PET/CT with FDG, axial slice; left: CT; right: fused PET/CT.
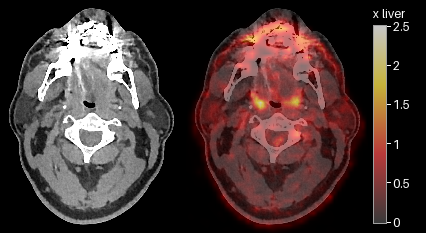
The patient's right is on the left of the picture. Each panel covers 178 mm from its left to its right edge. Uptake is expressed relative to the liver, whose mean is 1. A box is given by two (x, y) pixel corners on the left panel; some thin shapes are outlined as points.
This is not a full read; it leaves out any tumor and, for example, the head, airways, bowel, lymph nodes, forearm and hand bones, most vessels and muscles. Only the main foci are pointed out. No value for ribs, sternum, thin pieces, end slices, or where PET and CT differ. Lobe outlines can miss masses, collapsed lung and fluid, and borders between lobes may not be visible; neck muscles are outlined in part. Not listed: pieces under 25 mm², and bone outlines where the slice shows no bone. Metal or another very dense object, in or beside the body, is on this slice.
Level of the upper cervical spine.
The cervical vertebra is at (78, 112)-(105, 131) and outline (67, 116) (71, 120) (66, 126) (75, 128) (78, 140) (86, 147) (97, 145) (107, 132) (112, 133) (115, 140) (96, 150) (88, 161) (84, 161) (81, 151) (64, 138) (64, 130) (59, 126) (59, 122) and (112, 119)-(123, 127), mean uptake 0.5 times the liver's.
Focal uptake at the level of the upper neck, right of the midline, in front of the spine, at (69, 97)-(78, 108): peak uptake 2.3 times the liver's mean. Focal uptake at the level of the upper neck, left of the midline, in front of the spine, at (104, 98)-(113, 105): peak uptake 1.9 times the liver's mean. A focus of increased uptake lies at the level of the upper neck, over 4 cm in front of the spine, at (61, 36)-(70, 41); peak uptake 1.5 times the liver's mean.